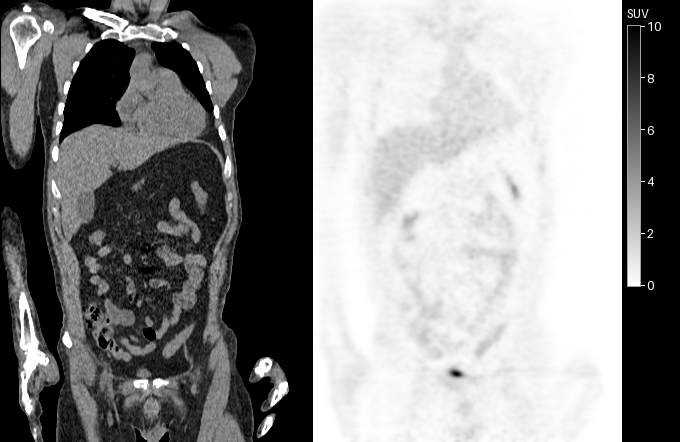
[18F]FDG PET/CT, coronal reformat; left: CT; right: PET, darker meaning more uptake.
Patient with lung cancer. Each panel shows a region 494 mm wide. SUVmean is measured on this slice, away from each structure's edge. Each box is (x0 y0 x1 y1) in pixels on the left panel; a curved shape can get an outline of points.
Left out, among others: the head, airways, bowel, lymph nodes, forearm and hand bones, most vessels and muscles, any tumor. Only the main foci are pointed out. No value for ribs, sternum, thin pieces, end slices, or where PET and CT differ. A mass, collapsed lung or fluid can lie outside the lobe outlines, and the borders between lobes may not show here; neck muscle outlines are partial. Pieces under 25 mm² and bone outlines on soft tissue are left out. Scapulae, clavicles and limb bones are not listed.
The plane lies in the front part of the trunk.
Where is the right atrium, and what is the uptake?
At (117 84 142 124); mean SUV 1.2.
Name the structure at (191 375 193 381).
Left iliac or femoral vein.
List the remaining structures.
Pulmonary artery: (156 67 172 78); mean SUV 1.0
Portal or splenic vein: (112 161 116 166)
Left iliopsoas muscle: (211 345 216 368)
Lower lobe of the right lung: (60 133 69 139)
Pancreas: (131 180 144 190)
Heart muscle: (172 96 205 128); mean SUV 1.1
Middle lobe of the right lung: (61 86 123 132); mean SUV 0.4
Aorta: (129 54 153 95); mean SUV 1.3
Gallbladder: (77 191 94 222); mean SUV 1.1
Upper lobe of the left lung: outline 152,43 177,43 185,51 189,52 205,84 208,98 212,103 210,111 203,106 192,93 192,90 183,83 180,75 175,70 159,63 157,54 151,46; mean SUV 0.4
Left pelvic bone: (153 378 167 387)
Right ribs: (101 30 111 38) and (85 43 90 51) and (72 62 78 72) and (64 82 69 93) and (58 103 63 113) and (56 122 61 134) and (51 146 56 160) and (51 180 58 196)
Left iliac or femoral artery: (195 367 199 377)
Right ventricle: (136 77 197 136); mean SUV 1.3
Right iliac or femoral artery: (100 363 107 390)
Liver: outline 90,125 106,125 111,129 121,129 126,133 171,137 179,141 150,154 135,168 120,169 118,168 119,160 112,162 109,165 111,173 103,183 93,190 84,190 78,195 76,205 81,222 68,241 65,239 62,229 60,218 61,195 56,183 59,146 65,137; mean SUV 1.6
Left ribs: (171 32 177 38) and (183 43 189 50) and (197 62 202 72) and (206 82 210 93) and (214 105 218 117) and (219 125 224 138) and (225 155 230 175)
Right pelvic bone: (133 380 147 389) and (62 331 70 347); mean SUV 1.4
Right iliopsoas muscle: (81 345 97 385); mean SUV 0.4
Sternum: (121 24 164 40)
Left ventricle: (191 110 194 113)
Upper lobe of the right lung: (70 39 132 89); mean SUV 0.4
Right iliac or femoral vein: (106 373 111 390)
There is increased uptake at (136 369 149 377) (peak above the display maximum of SUV 10).